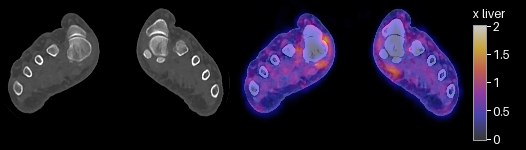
FDG PET/CT, axial slice (bone window); left: CT; right: fused PET/CT.
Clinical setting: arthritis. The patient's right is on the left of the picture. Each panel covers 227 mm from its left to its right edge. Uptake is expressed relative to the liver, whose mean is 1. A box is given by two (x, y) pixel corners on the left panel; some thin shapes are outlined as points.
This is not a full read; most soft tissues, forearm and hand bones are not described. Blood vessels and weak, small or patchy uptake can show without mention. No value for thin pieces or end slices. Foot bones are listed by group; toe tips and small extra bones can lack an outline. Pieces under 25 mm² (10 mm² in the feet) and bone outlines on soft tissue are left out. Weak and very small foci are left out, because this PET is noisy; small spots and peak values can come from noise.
The slice passes through the ankles or feet.
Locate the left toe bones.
At (147, 17)-(168, 34).
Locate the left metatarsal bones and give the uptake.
At (144, 34)-(169, 62) and (172, 40)-(188, 54) and (210, 83)-(219, 97) and (190, 54)-(200, 65) and (201, 69)-(209, 80); mean uptake 0.2 times the liver's.
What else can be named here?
Right toe bones: (69, 23)-(85, 34)
Right metatarsal bones: (66, 35)-(90, 62) and (46, 43)-(59, 56) and (14, 80)-(22, 94) and (23, 66)-(33, 77) and (34, 54)-(43, 65); mean uptake 0.1 times the liver's away from the focus
A focus of increased uptake lies at the edge of the right metatarsal bones, at (84, 34)-(95, 56); peak uptake 1.5 times the liver's mean. Blood vessels and other physiologic uptake can look like this, as can disease.